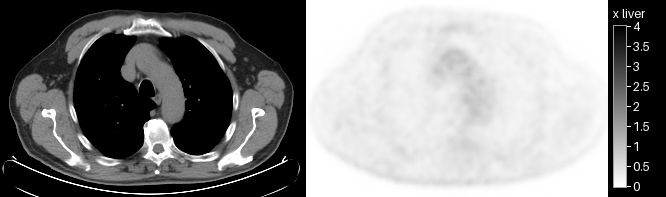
18F-FDG PET/CT, transverse slice; CT on the left, PET in inverted gray scale on the right.
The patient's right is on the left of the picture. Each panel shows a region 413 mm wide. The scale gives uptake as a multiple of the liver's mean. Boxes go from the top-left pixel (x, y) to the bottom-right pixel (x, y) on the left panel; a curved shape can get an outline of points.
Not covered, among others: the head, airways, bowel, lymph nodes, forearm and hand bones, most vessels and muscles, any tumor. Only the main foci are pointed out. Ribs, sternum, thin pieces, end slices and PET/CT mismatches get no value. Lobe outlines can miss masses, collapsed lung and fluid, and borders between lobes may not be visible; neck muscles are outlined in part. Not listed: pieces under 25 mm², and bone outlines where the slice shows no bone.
Chest.
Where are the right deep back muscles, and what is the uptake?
At (130, 160) to (154, 173); mean uptake 0.4 times the liver's.
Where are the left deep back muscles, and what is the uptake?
At (161, 159) to (183, 172); mean uptake 0.4 times the liver's.
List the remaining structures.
Left scapula: outline (253, 108) (261, 109) (263, 114) (255, 118) (254, 129) (240, 150) (244, 157) (251, 158) (242, 164) (229, 162) (219, 168) (220, 159) (236, 149) (252, 129)
Left ribs: (200, 40) to (224, 69) and (233, 95) to (237, 109) and (226, 123) to (234, 140) and outline (171, 138) (174, 145) (185, 154) (197, 156) (214, 152) (217, 155) (209, 160) (190, 160) (170, 146)
Right ribs: (78, 36) to (98, 63) and (70, 107) to (76, 122) and (79, 136) to (90, 149) and (101, 157) to (118, 165)
Right scapula: outline (45, 109) (55, 111) (56, 134) (71, 151) (89, 165) (89, 168) (67, 162) (70, 153) (55, 136) (53, 120) (42, 114)
Right upper lobe: (73, 34) to (154, 158); mean uptake 0.3 times the liver's
Left lower lobe: (171, 130) to (212, 154)
Vertebrae (parts of two levels): (151, 120) to (167, 130) and (144, 123) to (181, 164); mean uptake 0.6 times the liver's
Sternum: (125, 19) to (170, 35)
Aorta: (137, 53) to (184, 122); mean uptake 0.8 times the liver's
Left upper lobe: (161, 36) to (231, 146); mean uptake 0.2 times the liver's